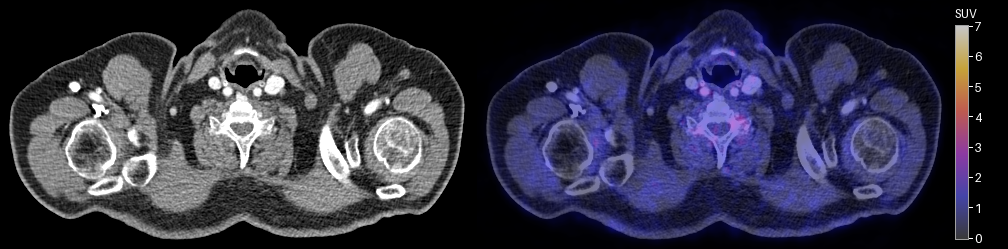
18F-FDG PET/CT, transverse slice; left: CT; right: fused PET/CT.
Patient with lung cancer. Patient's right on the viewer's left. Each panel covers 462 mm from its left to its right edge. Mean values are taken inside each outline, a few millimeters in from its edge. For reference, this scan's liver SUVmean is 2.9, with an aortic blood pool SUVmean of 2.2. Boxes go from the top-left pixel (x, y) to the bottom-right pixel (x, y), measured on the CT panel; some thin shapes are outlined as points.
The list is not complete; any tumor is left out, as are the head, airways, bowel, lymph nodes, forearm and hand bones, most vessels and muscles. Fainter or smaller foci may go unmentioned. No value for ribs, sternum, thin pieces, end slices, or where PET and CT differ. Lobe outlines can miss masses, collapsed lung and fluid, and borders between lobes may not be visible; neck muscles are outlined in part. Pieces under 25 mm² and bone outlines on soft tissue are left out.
Level of the middle cervical spine.
| Structure | Location | Uptake |
|---|---|---|
| left paraspinal muscles (part) | (254, 141) to (276, 173) | mean SUV 1.1 |
| right paraspinal muscles (part) | (207, 144) to (233, 168) | mean SUV 1.2 |
| left clavicle | (320, 125) to (352, 181) | mean SUV 1.0 |
| right clavicle | (123, 152) to (157, 183) | mean SUV 0.6 |
| left humerus | (374, 118) to (421, 173) | mean SUV 0.5 |
| right humerus | (66, 119) to (116, 179) | mean SUV 0.5 |
| left scapula | (346, 140) to (361, 170) and (377, 184) to (404, 198) | mean SUV 0.7 |
| right scapula | (89, 175) to (123, 195) and (130, 133) to (136, 143) | mean SUV 0.5 |
| cervical vertebrae (parts of two levels) | (230, 102) to (251, 111) and outline (250, 109) (257, 112) (255, 118) (259, 122) (274, 119) (274, 124) (269, 133) (254, 138) (247, 152) (246, 164) (241, 167) (238, 145) (226, 134) (213, 133) (210, 117) (221, 123) (229, 112) (232, 117) (243, 119) (250, 116) | mean SUV 1.6 |